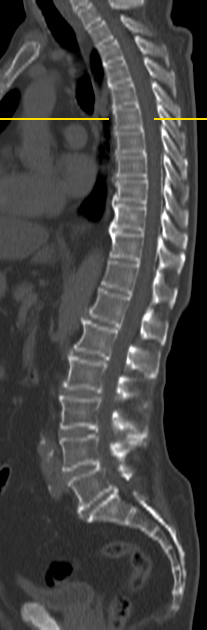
Sagittal CT along the spine; the yellow line, broken over the vertebra, marks the level of the next picture.
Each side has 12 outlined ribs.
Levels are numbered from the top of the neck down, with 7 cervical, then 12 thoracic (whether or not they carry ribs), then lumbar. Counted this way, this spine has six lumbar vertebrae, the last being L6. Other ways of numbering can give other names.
The slice is at T6.
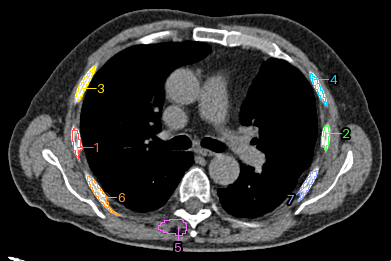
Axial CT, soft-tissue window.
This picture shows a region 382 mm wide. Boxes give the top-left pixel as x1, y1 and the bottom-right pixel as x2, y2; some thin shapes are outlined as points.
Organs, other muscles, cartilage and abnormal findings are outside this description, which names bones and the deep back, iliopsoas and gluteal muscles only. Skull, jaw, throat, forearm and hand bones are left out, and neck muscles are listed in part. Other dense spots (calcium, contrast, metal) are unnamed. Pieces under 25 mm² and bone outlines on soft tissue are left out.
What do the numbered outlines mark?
1: right 5th rib
2: left 5th rib
3: right 4th rib
4: left 4th rib
5: right deep back muscles
6: right 6th rib
7: left 6th rib
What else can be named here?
T6 vertebra: x1=180 y1=168 x2=209 y2=202 and x1=175 y1=210 x2=209 y2=226
Left 3rd rib: x1=271 y1=45 x2=292 y2=62
Right 3rd rib: x1=140 y1=36 x2=148 y2=42
Sternum: x1=193 y1=27 x2=228 y2=44
Left scapula: outline 349,151 352,154 350,167 337,178 334,185 325,194 298,210 302,203 330,187
Right scapula: outline 45,149 56,157 72,189 82,198 90,200 103,216 69,190 61,171 43,156
Left deep back muscles: x1=200 y1=219 x2=228 y2=238